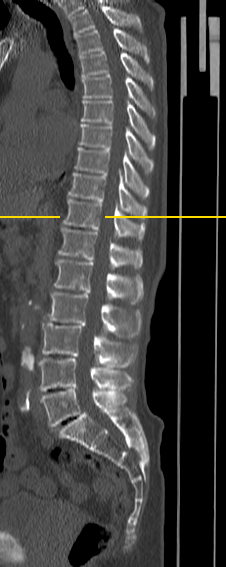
The yellow line on this side view shows where the following axial slice lies.
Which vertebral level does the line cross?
Level: T11.
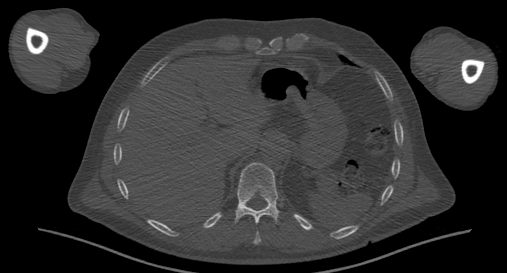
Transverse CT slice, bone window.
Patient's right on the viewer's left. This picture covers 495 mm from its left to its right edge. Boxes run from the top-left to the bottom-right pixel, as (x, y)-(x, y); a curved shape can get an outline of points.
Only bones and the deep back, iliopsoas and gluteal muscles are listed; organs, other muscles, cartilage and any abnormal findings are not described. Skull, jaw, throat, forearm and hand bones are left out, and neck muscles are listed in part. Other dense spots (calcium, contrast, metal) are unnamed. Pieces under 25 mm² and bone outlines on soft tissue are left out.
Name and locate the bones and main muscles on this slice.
Labeled structures:
- Part of T10: (254, 232)-(259, 244)
- T11 vertebra: (234, 163)-(278, 222)
- Left 6th rib: (374, 71)-(392, 99)
- Left 7th rib: (394, 120)-(403, 144)
- Left 8th rib: (391, 160)-(399, 177)
- Left 9th rib: (380, 186)-(392, 205)
- Left 10th rib: (331, 226)-(358, 237)
- Left 11th rib: (294, 214)-(312, 228)
- Right 6th rib: (142, 57)-(165, 84)
- Right 7th rib: (117, 108)-(129, 131)
- Right 8th rib: (114, 143)-(121, 164)
- Right 9th rib: (117, 180)-(127, 199)
- Right 10th rib: (148, 220)-(178, 236)
- Right 11th rib: (203, 212)-(221, 227)
- Sternum: (257, 46)-(275, 54)
- Left humerus: (460, 58)-(484, 84)
- Right humerus: (25, 27)-(48, 54)
- Left deep back muscles: (262, 218)-(319, 247)
- Right deep back muscles: (196, 220)-(252, 245)